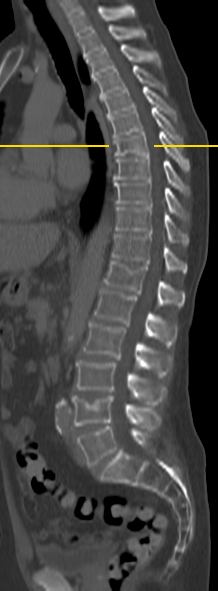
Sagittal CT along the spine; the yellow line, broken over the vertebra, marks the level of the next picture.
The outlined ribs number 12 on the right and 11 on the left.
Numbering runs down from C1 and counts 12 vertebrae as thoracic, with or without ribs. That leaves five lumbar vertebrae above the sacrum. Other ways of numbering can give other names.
Level: T7.
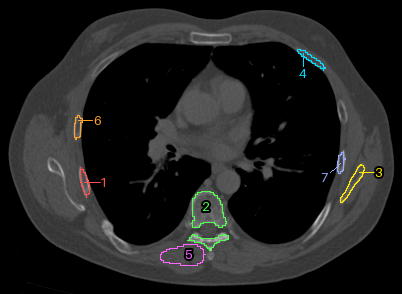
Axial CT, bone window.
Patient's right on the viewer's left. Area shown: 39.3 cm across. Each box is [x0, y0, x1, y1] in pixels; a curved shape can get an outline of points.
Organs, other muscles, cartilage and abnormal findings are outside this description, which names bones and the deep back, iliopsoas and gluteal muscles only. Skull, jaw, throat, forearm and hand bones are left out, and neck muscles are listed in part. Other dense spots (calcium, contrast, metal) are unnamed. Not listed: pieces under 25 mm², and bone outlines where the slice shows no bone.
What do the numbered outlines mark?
1: right 6th rib
2: T7 vertebra
3: left scapula
4: left 4th rib
5: right deep back muscles
6: right 5th rib
7: left 6th rib
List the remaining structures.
Part of T6: [207, 252, 213, 259]
Left 5th rib: [337, 101, 347, 123]
Left 7th rib: [303, 203, 330, 242]
Left 8th rib: [228, 223, 233, 233]
Right 4th rib: [92, 52, 117, 77]
Right 7th rib: outline 104,220 111,224 113,234 125,241 131,250 137,251 137,253 124,253 118,250 104,231
Right 8th rib: [185, 220, 189, 228]
Sternum: [189, 31, 231, 43]
Right scapula: outline 49,158 55,159 61,166 66,191 74,202 83,206 82,210 79,210 67,197 62,178 49,170 47,166
Left deep back muscles: [215, 243, 257, 267]